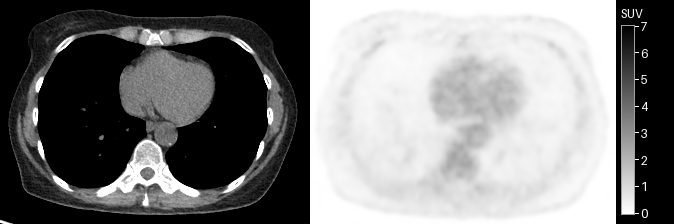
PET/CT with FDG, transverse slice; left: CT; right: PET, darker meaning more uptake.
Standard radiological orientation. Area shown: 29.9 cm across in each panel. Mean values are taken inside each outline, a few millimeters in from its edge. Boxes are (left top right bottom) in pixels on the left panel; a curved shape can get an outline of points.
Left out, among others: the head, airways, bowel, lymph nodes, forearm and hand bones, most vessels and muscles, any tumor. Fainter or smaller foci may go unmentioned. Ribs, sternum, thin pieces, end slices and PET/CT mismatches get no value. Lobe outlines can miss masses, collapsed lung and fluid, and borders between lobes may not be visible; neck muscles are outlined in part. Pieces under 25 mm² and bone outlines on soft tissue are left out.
The slice passes through the chest.
On this slice:
Left lower lobe: (166 97 267 188); SUVmean 0.5
Right lower lobe: (39 69 145 186); SUVmean 0.5
Right middle lobe: (46 35 142 76); SUVmean 0.2
Left upper lobe: (173 38 266 105); SUVmean 0.3
Myocardium: outline 188,62 204,62 211,66 216,75 216,93 201,116 188,123 178,123 172,117 190,114 205,100 209,88 207,73 202,68 193,67 162,88 156,98 153,91 169,73; SUVmean 1.4
Left atrium: (156 101 169 114)
Right atrium: (116 67 151 114); SUVmean 1.7
Left ventricle: (158 68 208 116); SUVmean 1.9
Right ventricle: (136 51 187 91); SUVmean 1.6
Aorta: (154 123 176 146); SUVmean 2.0
Left deep back muscles: (150 189 194 207); SUVmean 0.9
Right deep back muscles: (110 189 141 204); SUVmean 0.9
Sternum: (146 31 164 43)
Vertebrae (parts of two levels): (121 140 173 192) and (143 196 147 204); SUVmean 2.2
Right ribs: (54 38 71 53) and (36 79 42 92) and (33 109 37 125) and (38 142 44 160) and (97 165 131 195) and (54 178 71 191)
Left ribs: (235 39 252 53) and (264 76 270 88) and (267 109 272 124) and (256 143 263 159) and (163 165 198 195) and (223 177 243 192)